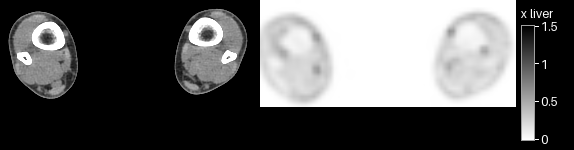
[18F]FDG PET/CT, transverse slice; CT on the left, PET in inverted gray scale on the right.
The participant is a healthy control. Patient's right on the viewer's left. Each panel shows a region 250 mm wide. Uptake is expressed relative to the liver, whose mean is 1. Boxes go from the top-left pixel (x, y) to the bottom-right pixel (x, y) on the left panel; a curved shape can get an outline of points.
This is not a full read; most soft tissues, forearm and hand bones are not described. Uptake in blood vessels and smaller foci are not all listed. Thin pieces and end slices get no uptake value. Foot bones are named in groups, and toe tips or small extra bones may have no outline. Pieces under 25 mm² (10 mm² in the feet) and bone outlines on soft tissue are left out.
The slice passes through the lower legs.
Left fibula: (221, 50) to (236, 63). Right fibula: (17, 52) to (31, 64). Left tibia, (189, 17) to (222, 46), mean uptake 0.1 times the liver's. Right tibia, (32, 21) to (64, 50), mean uptake 0.2 times the liver's.